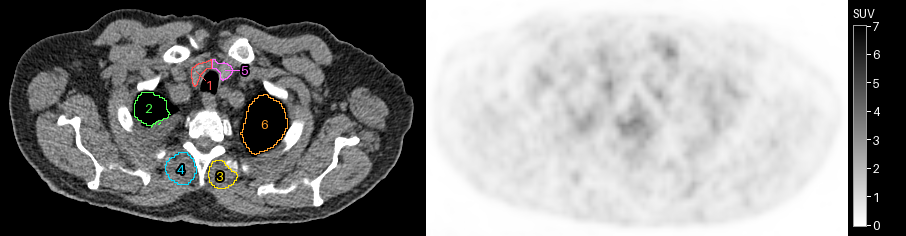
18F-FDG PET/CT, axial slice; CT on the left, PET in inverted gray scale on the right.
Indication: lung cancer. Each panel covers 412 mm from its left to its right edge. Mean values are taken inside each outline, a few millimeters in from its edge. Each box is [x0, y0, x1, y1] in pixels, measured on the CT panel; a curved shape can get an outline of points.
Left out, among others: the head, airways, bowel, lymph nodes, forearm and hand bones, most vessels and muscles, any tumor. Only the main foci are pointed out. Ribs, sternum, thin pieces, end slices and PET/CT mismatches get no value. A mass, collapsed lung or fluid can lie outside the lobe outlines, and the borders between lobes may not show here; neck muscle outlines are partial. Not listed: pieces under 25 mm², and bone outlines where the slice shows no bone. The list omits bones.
The slice passes through the thoracic inlet.
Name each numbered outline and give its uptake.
1: right thyroid lobe
2: right upper lobe, SUVmean about 1.5
3: left deep back muscles, SUVmean about 0.8
4: right deep back muscles, SUVmean about 0.8
5: left thyroid lobe
6: left upper lobe, SUVmean about 0.9